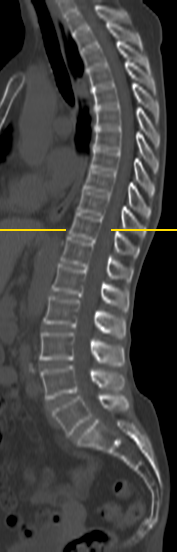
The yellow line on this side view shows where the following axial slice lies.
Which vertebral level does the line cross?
Level: T11.
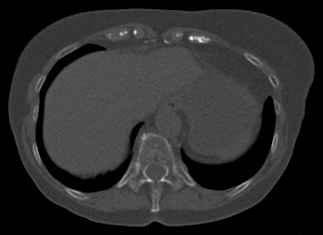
Transverse CT slice, bone window.
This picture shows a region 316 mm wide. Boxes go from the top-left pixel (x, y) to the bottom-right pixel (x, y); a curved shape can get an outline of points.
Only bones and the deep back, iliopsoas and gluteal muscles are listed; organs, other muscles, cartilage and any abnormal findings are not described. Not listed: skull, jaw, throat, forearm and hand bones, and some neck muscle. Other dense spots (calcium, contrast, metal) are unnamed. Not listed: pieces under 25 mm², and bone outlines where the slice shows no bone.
The part of T10 is at (151, 187) to (161, 211). The T11 vertebra is at (130, 134) to (181, 191). The left 6th rib is at (245, 53) to (261, 66). The left 7th rib is at (270, 75) to (278, 87). Left 8th rib at (274, 101) to (280, 114). Left 9th rib at (271, 133) to (276, 152). The left 10th rib is at (227, 181) to (250, 195). The left 11th rib is at (175, 164) to (194, 185). Right 6th rib at (56, 45) to (75, 58). The right 7th rib is at (36, 76) to (44, 90). Right 8th rib: (33, 105) to (38, 121). The right 9th rib is at (33, 144) to (41, 164). The right 10th rib is at (67, 188) to (89, 200). Right 11th rib at (117, 163) to (136, 186). Left deep back muscles: (162, 190) to (213, 209). Right deep back muscles at (99, 190) to (149, 209).